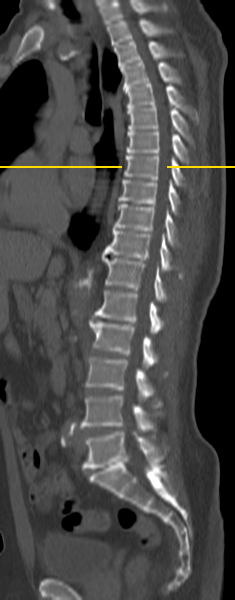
Sagittal CT along the spine; the yellow line, broken over the vertebra, marks the level of the next picture.
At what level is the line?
The line crosses the T8 vertebral body.
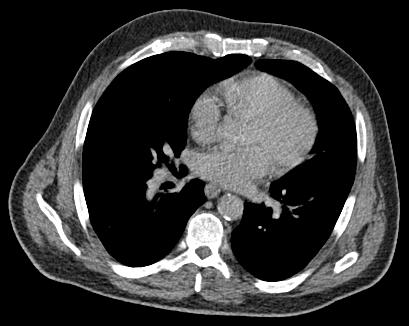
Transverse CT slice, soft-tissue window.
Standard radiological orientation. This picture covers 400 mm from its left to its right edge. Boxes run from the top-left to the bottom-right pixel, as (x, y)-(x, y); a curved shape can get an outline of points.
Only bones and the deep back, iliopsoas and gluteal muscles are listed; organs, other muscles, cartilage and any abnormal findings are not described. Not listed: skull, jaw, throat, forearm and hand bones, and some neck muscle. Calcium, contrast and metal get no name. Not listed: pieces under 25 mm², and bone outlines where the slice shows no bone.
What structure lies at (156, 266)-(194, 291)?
Right paraspinal muscles.
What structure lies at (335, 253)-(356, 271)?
Left scapula.
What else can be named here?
Right rib 6: (76, 103)-(90, 148)
Left rib 6: (356, 112)-(366, 162)
Left rib 8: (254, 274)-(307, 291)
Right scapula: outline (38, 196) (55, 212) (64, 235) (78, 253) (62, 240) (53, 222) (39, 206)
Right rib 8: (113, 260)-(168, 277)
T8: (168, 214)-(230, 277)
Left rib 7: (334, 197)-(353, 237)
Sternum: (221, 39)-(251, 54)
Left paraspinal muscles: (203, 269)-(244, 297)
Left rib 5: (313, 64)-(330, 80)
Part of T7: (196, 274)-(199, 290)
Right rib 5: outline (157, 40) (164, 46) (161, 53) (142, 57) (123, 67) (122, 64) (126, 60)
Right rib 7: (74, 184)-(89, 230)